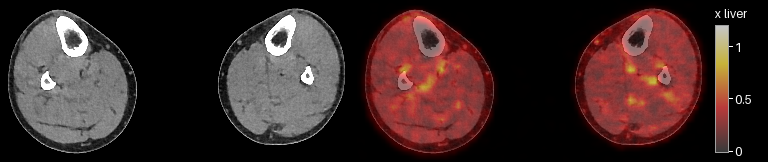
18F-FDG PET/CT, axial slice; left: CT; right: fused PET/CT.
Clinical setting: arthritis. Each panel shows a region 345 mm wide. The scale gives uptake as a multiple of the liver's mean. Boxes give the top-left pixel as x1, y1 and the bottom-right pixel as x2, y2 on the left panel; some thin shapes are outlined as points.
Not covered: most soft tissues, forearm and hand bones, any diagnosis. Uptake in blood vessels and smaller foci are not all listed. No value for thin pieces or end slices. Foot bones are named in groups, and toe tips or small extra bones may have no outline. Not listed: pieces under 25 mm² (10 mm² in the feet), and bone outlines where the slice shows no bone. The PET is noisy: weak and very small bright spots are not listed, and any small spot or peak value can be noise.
The slice passes through the lower legs.
Anatomy and uptake:
- Left fibula: x1=301 y1=66 x2=314 y2=83
- Right fibula: x1=41 y1=72 x2=54 y2=90
- Left tibia: x1=265 y1=14 x2=295 y2=56; mean uptake 0.1 times the liver's
- Right tibia: x1=55 y1=15 x2=88 y2=56; mean uptake 0.1 times the liver's